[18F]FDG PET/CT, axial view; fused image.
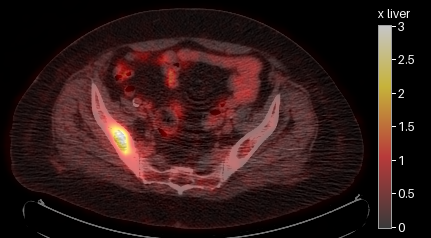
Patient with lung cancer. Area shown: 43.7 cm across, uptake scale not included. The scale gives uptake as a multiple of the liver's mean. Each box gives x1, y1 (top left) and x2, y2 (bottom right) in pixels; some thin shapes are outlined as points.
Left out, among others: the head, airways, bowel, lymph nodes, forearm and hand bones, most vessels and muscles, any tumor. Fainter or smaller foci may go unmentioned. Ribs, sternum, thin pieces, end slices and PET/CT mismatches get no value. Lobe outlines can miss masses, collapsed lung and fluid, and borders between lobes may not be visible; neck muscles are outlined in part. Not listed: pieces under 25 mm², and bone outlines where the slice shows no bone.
Pelvic level.
The left iliac artery is at x1=227 y1=110 x2=232 y2=118. Right iliac artery: x1=133 y1=99 x2=140 y2=106. Left iliac vein at x1=222 y1=123 x2=231 y2=133. The right iliac vein is at x1=137 y1=110 x2=145 y2=119. Left deep back muscles: x1=191 y1=190 x2=206 y2=197. Right deep back muscles at x1=154 y1=185 x2=174 y2=192. The left gluteus maximus is at outline 298,157 303,159 303,168 288,179 252,187 228,197 220,195 225,187 249,174, mean uptake 0.3 times the liver's. Right gluteus maximus outline 60,143 135,178 141,186 140,189 131,190 91,177 62,163 56,158 57,145: mean uptake 0.3 times the liver's. Left gluteus medius outline 297,96 306,99 313,118 313,130 308,142 299,153 253,165 261,153 293,126: mean uptake 0.3 times the liver's. Right gluteus medius outline 68,84 73,84 76,88 74,115 77,121 92,139 115,156 114,161 58,137 54,127 54,114 59,97: mean uptake 0.4 times the liver's. The left gluteus minimus is at outline 287,94 296,96 289,124 278,138 264,144 279,121 280,102, mean uptake 0.3 times the liver's. Right gluteus minimus outline 82,81 87,86 89,109 106,142 97,139 90,132 80,115 77,89: mean uptake 0.4 times the liver's. The left iliopsoas is at outline 274,88 277,90 276,95 263,119 251,131 241,132 231,120 232,111 244,107 255,113, mean uptake 0.2 times the liver's. Right iliopsoas x1=97 y1=80 x2=134 y2=126: mean uptake 0.5 times the liver's. Left ilium, outline 277,95 278,117 274,129 241,166 223,179 226,158 239,140 266,118, mean uptake 0.6 times the liver's. Right ilium, outline 92,84 107,112 131,138 139,159 136,173 121,159 94,117, mean uptake 0.8 times the liver's away from the focus. Sacrum, x1=140 y1=158 x2=222 y2=193, mean uptake 0.6 times the liver's.
A focus of increased uptake lies in the right ilium, at x1=112 y1=128 x2=127 y2=152; peak above 3 times the liver's mean, the top of the scale.